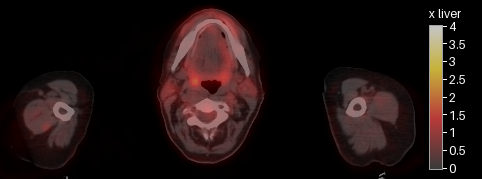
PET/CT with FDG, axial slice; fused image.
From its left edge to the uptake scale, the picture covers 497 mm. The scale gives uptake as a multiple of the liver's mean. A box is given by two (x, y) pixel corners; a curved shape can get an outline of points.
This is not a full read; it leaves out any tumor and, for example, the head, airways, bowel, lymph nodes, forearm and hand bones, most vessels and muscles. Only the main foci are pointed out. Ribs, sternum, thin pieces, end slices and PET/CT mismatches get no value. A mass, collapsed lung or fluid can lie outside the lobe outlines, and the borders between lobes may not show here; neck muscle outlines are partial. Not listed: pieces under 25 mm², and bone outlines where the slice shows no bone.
Level of the upper cervical spine.
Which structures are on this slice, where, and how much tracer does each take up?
| Structure | Location | Uptake |
|---|---|---|
| left humerus | (347, 97)-(366, 116) | mean uptake 0.3 times the liver's |
| right humerus | (53, 102)-(72, 120) | mean uptake 0.3 times the liver's |
| cervical vertebrae (parts of two levels) | (194, 99)-(228, 138) and (184, 108)-(189, 113) and (188, 117)-(194, 125) | - |
There is a focus of increased uptake at the level of the upper neck, right of the midline, in front of the spine (peak uptake 1.8 times the liver's mean), at (191, 75)-(199, 84). There is a focus of increased uptake at the level of the upper neck, left of the midline, in front of the spine (peak uptake 1.5 times the liver's mean), at (220, 74)-(227, 80).